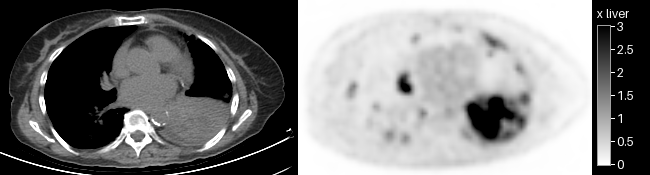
[18F]FDG PET/CT, axial slice; CT on the left, PET in inverted gray scale on the right.
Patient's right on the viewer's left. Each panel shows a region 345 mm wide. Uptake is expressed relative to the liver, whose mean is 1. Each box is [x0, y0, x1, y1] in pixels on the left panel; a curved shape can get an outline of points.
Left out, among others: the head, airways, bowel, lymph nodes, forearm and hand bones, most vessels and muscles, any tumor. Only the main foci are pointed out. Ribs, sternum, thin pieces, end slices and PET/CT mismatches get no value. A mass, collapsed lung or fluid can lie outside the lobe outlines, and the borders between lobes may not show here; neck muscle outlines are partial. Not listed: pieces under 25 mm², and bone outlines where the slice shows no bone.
Chest.
On this slice:
Right lower lobe: [45, 90, 126, 149]; mean uptake 0.5 times the liver's
Right middle lobe: [45, 32, 122, 99]; mean uptake 0.3 times the liver's
Left upper lobe: [184, 35, 231, 106]; mean uptake 0.5 times the liver's outside the focus
Right upper lobe: [93, 26, 135, 37]
Myocardium: [166, 55, 191, 79]
Left atrium: [123, 76, 173, 105]; mean uptake 0.8 times the liver's
Right atrium: [112, 44, 128, 78]; mean uptake 0.7 times the liver's
Right ventricle: [147, 36, 177, 61]; mean uptake 0.7 times the liver's
Aorta: [128, 49, 155, 73] and [151, 109, 167, 124]; mean uptake 0.8 times the liver's
Left deep back muscles: [141, 145, 172, 160]; mean uptake 0.5 times the liver's
Right deep back muscles: [112, 146, 134, 159]; mean uptake 0.5 times the liver's
Left scapula: [233, 110, 250, 129]
Right scapula: [30, 121, 53, 141]
Sternum: [119, 16, 144, 24]
Vertebrae (parts of two levels): [125, 111, 149, 132] and [126, 134, 132, 141] and [144, 135, 150, 140] and [127, 140, 150, 154]
Right ribs: [50, 48, 61, 61] and [40, 73, 46, 84] and [40, 97, 45, 113] and [52, 129, 76, 154] and [101, 129, 125, 152]
Left ribs: [200, 37, 215, 49] and [227, 69, 234, 81] and [231, 96, 238, 114] and [151, 128, 165, 143] and [198, 130, 224, 151]
An area of increased uptake lies in the chest, left of the midline, next to the left upper lobe and a left rib, covering [166, 93, 231, 142]; peak above 3 times the liver's mean, the top of the scale. A focus of increased uptake lies in the right lung field, in or next to the right middle lobe, at [99, 73, 114, 94]; peak above 3 times the liver's mean, the top of the scale. Focal uptake at the edge of the left upper lobe, at [187, 36, 202, 46]: peak uptake 2.0 times the liver's mean.